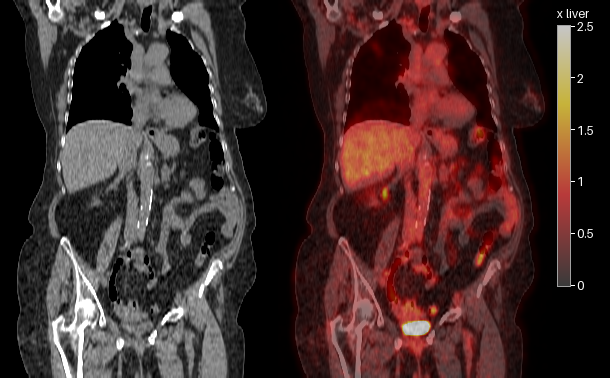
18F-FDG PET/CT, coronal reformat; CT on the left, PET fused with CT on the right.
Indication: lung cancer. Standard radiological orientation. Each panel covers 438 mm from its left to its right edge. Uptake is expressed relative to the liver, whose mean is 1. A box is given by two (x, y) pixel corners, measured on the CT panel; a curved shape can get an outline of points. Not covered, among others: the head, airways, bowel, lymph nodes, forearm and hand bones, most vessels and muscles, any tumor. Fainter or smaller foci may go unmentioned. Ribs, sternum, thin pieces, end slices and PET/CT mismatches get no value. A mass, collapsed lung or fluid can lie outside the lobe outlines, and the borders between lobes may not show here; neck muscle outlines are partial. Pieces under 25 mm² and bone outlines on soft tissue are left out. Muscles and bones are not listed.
The plane lies in the middle of the trunk.
The urinary bladder is at (122, 322)-(152, 330), peak above 2.5 times the liver's mean, the top of the scale. Right kidney at (92, 197)-(99, 205). Liver, (62, 122)-(126, 193) and (136, 131)-(142, 146), here 1.1 times the whole liver's mean. Right lower lobe (67, 84)-(132, 127): mean uptake 0.4 times the liver's. Right middle lobe, (73, 72)-(129, 99), mean uptake 0.2 times the liver's. The left upper lobe is at (166, 31)-(217, 127), mean uptake 0.2 times the liver's. The right upper lobe is at (74, 22)-(132, 77), mean uptake 0.2 times the liver's. Pancreas at (162, 169)-(170, 180). Stomach (152, 134)-(179, 155): mean uptake 0.8 times the liver's. The myocardium is at outline (171, 94) (181, 94) (182, 97) (188, 97) (195, 106) (196, 115) (190, 124) (171, 127) (170, 124) (163, 124) (160, 121) (161, 116) (166, 122) (184, 122) (191, 115) (190, 106) (183, 99) (167, 99). Left atrium: (139, 94)-(162, 115). Right atrium at (134, 106)-(148, 118). The left ventricle is at (160, 100)-(190, 121), mean uptake 0.7 times the liver's. Aorta, (138, 156)-(153, 227) and (145, 44)-(168, 65), mean uptake 0.9 times the liver's. Left common iliac artery: (139, 231)-(144, 243). Left external iliac or femoral artery: (177, 291)-(181, 296). Right iliac artery: (122, 231)-(138, 249) and (106, 272)-(109, 277). Left external iliac or femoral vein at (174, 294)-(181, 305). The right common iliac vein is at (125, 231)-(132, 240). Right iliac vein: (102, 275)-(106, 286). Inferior vena cava, (119, 109)-(146, 174) and (125, 184)-(137, 230), mean uptake 1.0 times the liver's. Portal and splenic vein at (163, 166)-(168, 171). Pulmonary artery, (143, 69)-(169, 83), mean uptake 0.6 times the liver's.